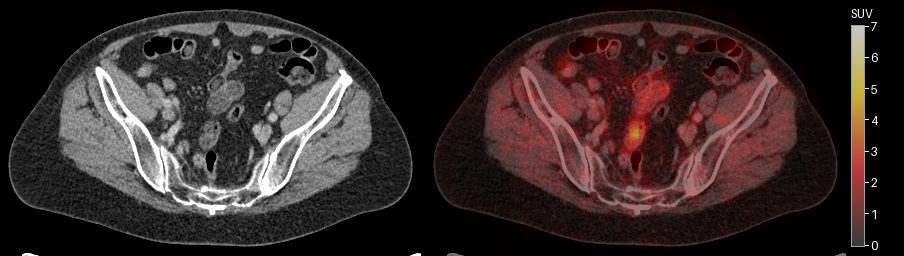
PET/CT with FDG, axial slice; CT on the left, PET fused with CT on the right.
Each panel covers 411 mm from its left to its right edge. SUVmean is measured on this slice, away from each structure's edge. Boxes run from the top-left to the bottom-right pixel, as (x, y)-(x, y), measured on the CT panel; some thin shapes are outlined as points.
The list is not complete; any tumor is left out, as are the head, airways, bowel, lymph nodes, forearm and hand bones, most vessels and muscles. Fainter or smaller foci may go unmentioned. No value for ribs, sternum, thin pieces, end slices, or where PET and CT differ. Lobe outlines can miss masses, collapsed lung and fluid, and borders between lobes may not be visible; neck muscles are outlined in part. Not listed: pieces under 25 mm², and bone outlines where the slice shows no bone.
The slice passes through the pelvis.
The left iliac artery is at (268, 112)-(277, 122). Right iliac artery at (162, 98)-(170, 106). The left iliac vein is at (259, 123)-(272, 139). The right iliac vein is at (162, 107)-(173, 120). Left gluteus maximus, outline (350, 157) (357, 161) (355, 168) (337, 182) (289, 205) (262, 208) (307, 172), SUVmean about 0.8. The right gluteus maximus is at outline (67, 141) (98, 150) (126, 167) (137, 180) (158, 192) (170, 204) (169, 210) (137, 199) (76, 165) (62, 148), SUVmean about 0.8. Left gluteus medius, outline (359, 95) (367, 98) (366, 142) (358, 148) (333, 154) (298, 169) (305, 150) (344, 122) (351, 104), SUVmean about 1.1. The right gluteus medius is at (62, 81)-(130, 159), SUVmean about 1.1. The left gluteus minimus is at outline (347, 86) (354, 87) (355, 96) (343, 119) (334, 128) (311, 139) (316, 130) (335, 114), SUVmean about 0.9. The right gluteus minimus is at outline (88, 75) (95, 78) (101, 99) (120, 124) (123, 134) (108, 125) (94, 108) (85, 80), SUVmean about 1.1. Left iliopsoas, (274, 74)-(338, 129), SUVmean about 1.1. Right iliopsoas, (102, 63)-(161, 119), SUVmean about 1.2. The left ilium is at outline (341, 70) (352, 80) (344, 87) (334, 114) (307, 138) (293, 163) (289, 179) (277, 191) (265, 194) (264, 175) (270, 155) (285, 135) (318, 111) (338, 83), SUVmean about 1.0. The right ilium is at outline (96, 67) (109, 75) (124, 105) (143, 123) (158, 147) (163, 166) (163, 183) (158, 190) (137, 168) (130, 138) (105, 103), SUVmean about 1.1. The sacrum is at outline (162, 149) (177, 161) (182, 183) (194, 189) (206, 186) (221, 191) (246, 186) (253, 176) (254, 167) (267, 155) (266, 168) (261, 175) (263, 196) (249, 206) (233, 205) (230, 200) (223, 210) (214, 210) (213, 214) (195, 203) (185, 205) (178, 202) (165, 190), SUVmean about 0.8.